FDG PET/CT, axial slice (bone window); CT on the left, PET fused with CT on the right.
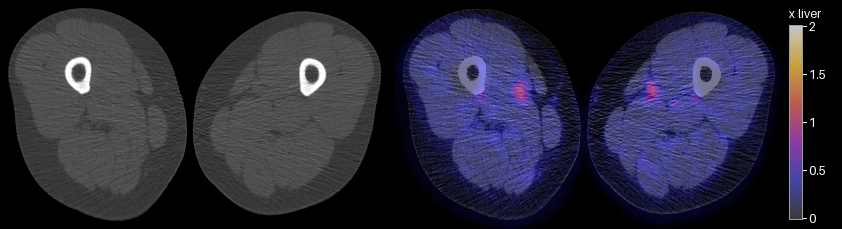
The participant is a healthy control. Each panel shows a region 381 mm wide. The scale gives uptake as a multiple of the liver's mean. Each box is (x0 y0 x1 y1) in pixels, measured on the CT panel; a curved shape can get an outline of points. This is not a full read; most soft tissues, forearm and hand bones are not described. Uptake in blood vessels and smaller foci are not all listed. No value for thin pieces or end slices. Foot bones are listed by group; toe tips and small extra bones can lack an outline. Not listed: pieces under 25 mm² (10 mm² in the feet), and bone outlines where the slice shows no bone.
Thigh level.
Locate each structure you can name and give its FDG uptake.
| Structure | Location | Uptake |
|---|---|---|
| left femur | (298 57 326 96) | mean uptake 0.1 times the liver's |
| right femur | (64 55 92 94) | mean uptake 0.2 times the liver's |